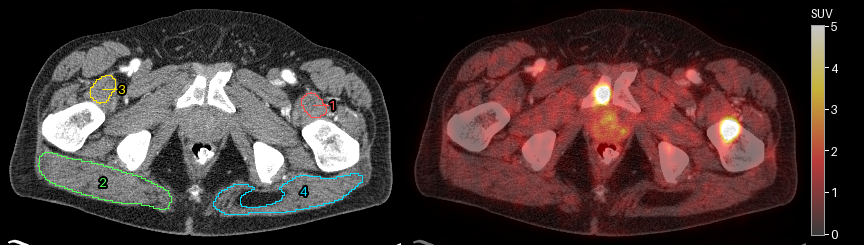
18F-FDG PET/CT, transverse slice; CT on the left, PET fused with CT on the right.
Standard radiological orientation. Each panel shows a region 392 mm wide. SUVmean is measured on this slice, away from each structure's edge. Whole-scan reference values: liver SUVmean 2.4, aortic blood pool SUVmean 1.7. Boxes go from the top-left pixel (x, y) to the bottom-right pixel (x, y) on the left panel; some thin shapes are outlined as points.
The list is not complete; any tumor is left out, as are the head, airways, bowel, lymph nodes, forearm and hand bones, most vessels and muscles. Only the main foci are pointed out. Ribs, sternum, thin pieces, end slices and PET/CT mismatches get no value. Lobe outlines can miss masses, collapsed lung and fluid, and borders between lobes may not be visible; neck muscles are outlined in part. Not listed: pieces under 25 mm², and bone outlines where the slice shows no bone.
Pelvic level.
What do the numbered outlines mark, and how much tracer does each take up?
1: left iliopsoas, SUVmean 1.2
2: right gluteus maximus, SUVmean 0.8
3: right iliopsoas, SUVmean 1.0
4: left gluteus maximus, SUVmean 0.8
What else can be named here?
Left ischium: (253, 143) to (283, 182); SUVmean 1.1
Left pubic bone: (207, 72) to (234, 114); SUVmean 1.3
Right ischium: (118, 130) to (151, 169); SUVmean 1.1
Right pubic bone: (176, 76) to (205, 108); overlapped by the focus
Coccyx or lowest sacrum: (192, 189) to (198, 194)
Left femur: (302, 119) to (358, 171); SUVmean 0.6 outside the focus
Right femur: (43, 102) to (104, 151); SUVmean 0.7
Focal uptake in the right pubic body, at (190, 86) to (204, 103): peak above SUV 5, the top of the scale. There is a focus of increased uptake in the left femur (peak above SUV 5, the top of the scale), at (316, 119) to (333, 140).